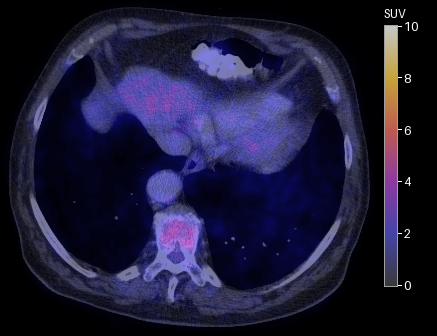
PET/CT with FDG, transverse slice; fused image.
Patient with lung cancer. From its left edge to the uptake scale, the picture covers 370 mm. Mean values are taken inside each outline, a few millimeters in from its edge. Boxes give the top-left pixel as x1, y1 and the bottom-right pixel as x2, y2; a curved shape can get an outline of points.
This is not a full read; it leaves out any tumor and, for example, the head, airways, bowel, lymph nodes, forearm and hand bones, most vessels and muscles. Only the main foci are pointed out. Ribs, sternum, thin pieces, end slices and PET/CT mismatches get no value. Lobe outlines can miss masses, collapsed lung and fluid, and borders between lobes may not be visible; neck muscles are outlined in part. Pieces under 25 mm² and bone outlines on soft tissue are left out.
Lower chest and upper abdomen.
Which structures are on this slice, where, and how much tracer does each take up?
Liver, x1=117 y1=66 x2=202 y2=132 and x1=83 y1=103 x2=99 y2=123, mean SUV 2.5. Lower lobe of the left lung x1=184 y1=113 x2=344 y2=288: mean SUV 0.8. Lower lobe of the right lung x1=35 y1=59 x2=185 y2=269: mean SUV 0.5. Upper lobe of the left lung at x1=326 y1=139 x2=344 y2=155. Heart muscle, x1=229 y1=112 x2=302 y2=169, mean SUV 1.9. Right ventricle x1=197 y1=92 x2=291 y2=137: mean SUV 1.8. Aorta, x1=148 y1=172 x2=179 y2=202, mean SUV 1.8. IVC, x1=154 y1=132 x2=190 y2=155, mean SUV 1.8. Left paraspinal muscles x1=178 y1=278 x2=234 y2=306: mean SUV 0.9. Right paraspinal muscles x1=117 y1=276 x2=167 y2=297: mean SUV 1.2. Vertebrae (parts of two levels), x1=143 y1=213 x2=205 y2=285 and x1=169 y1=276 x2=177 y2=299, mean SUV 3.0. Right ribs at x1=69 y1=50 x2=82 y2=64 and x1=34 y1=99 x2=45 y2=129 and outline 32,196 43,220 66,254 81,269 96,275 89,277 83,274 58,254 35,217 and x1=117 y1=266 x2=139 y2=279. The left ribs are at x1=326 y1=87 x2=337 y2=97 and x1=345 y1=135 x2=351 y2=168 and outline 337,221 339,223 333,237 314,262 290,282 268,291 288,280 308,262 and x1=202 y1=265 x2=220 y2=286.